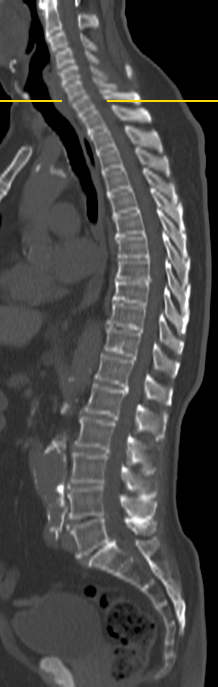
The yellow line on this side view shows where the following axial slice lies.
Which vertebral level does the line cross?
Level: C7.
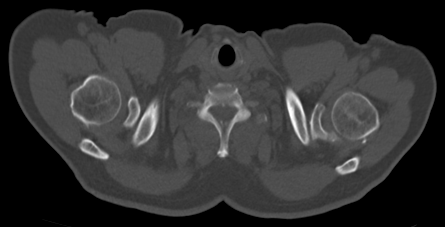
CT, axial slice, bone window.
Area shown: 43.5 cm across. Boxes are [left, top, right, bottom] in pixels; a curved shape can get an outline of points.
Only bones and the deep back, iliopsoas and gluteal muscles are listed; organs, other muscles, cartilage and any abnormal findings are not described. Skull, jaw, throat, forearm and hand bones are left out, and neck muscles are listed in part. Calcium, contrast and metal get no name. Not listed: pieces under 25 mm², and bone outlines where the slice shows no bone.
C7 vertebra: outline 236,89 243,104 246,101 258,104 246,106 249,117 232,125 227,154 220,157 217,154 220,135 216,125 199,117 197,107 188,106 186,102 204,102 208,90 229,93. Part of T1 at [257, 115, 265, 121]. Left clavicle at [285, 87, 311, 145]. Right clavicle at [130, 100, 159, 146]. The left humerus is at [331, 92, 379, 142]. The right humerus is at [70, 74, 121, 126]. The left scapula is at [309, 105, 348, 144] and [336, 157, 360, 174]. Right scapula at outline 132,97 137,100 140,109 138,122 132,133 121,126 106,127 105,125 113,121 120,125 125,120 129,113 128,101 and [79, 138, 108, 160]. Left deep back muscles (part): [231, 124, 256, 158]. Right deep back muscles (part) at [186, 122, 216, 155].